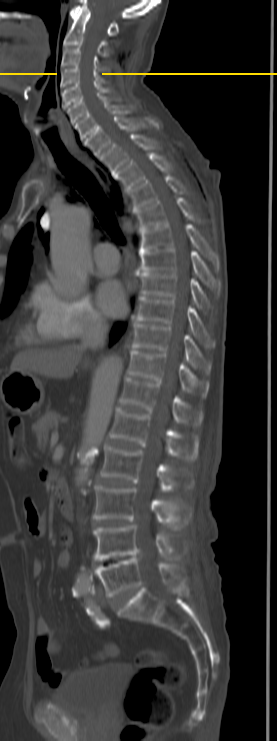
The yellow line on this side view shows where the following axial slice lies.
The slice is at C4.
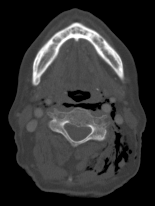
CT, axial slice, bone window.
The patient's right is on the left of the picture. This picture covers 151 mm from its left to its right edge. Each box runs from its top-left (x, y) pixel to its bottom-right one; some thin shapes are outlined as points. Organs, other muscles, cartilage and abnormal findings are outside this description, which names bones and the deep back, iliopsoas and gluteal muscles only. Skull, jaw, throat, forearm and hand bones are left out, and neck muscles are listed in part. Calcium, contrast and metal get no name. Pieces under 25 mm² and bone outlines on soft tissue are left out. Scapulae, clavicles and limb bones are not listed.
C4: (48, 107) to (106, 146).